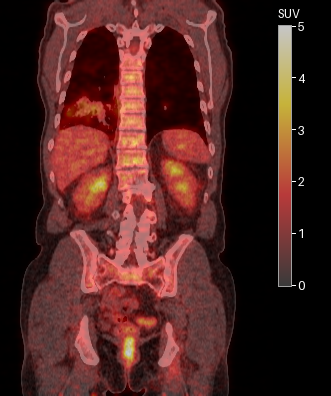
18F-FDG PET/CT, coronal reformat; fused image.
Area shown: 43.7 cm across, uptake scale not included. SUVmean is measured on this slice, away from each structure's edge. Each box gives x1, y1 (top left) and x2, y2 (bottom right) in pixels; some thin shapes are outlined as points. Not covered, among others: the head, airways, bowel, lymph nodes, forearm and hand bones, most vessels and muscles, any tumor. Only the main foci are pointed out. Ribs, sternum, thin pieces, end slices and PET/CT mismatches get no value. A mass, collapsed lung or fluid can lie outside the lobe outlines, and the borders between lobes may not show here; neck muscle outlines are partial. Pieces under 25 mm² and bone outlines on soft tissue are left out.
The plane lies in the back part of the trunk.
On this slice:
- Left kidney: x1=161 y1=160 x2=197 y2=207; SUVmean 2.3
- Right kidney: x1=72 y1=167 x2=111 y2=211; SUVmean 2.4
- Liver: x1=53 y1=126 x2=107 y2=190; SUVmean 1.9
- Left lower lobe: x1=145 y1=28 x2=205 y2=142; SUVmean 0.5
- Right lower lobe: outline 115,62 117,62 117,78 116,83 111,84 109,93 107,84 103,82 104,75 101,72 95,72 84,85 75,86 76,88 81,88 78,91 71,85 65,98 67,88 70,85 72,71 94,71 95,69 108,68 and x1=60 y1=126 x2=72 y2=128 and x1=60 y1=109 x2=63 y2=119 and x1=86 y1=126 x2=91 y2=127; SUVmean 0.7
- Left upper lobe: x1=183 y1=38 x2=187 y2=46
- Right upper lobe: x1=73 y1=26 x2=117 y2=70; SUVmean 0.6
- Spleen: x1=161 y1=129 x2=207 y2=162; SUVmean 1.7
- Left deep back muscles: x1=138 y1=4 x2=154 y2=25; SUVmean 0.8
- Right deep back muscles: x1=114 y1=6 x2=132 y2=25; SUVmean 0.8
- Left gluteus maximus: x1=189 y1=291 x2=223 y2=395; SUVmean 0.6
- Right gluteus maximus: x1=29 y1=282 x2=66 y2=395; SUVmean 0.5
- Left gluteus medius: x1=178 y1=242 x2=208 y2=305; SUVmean 0.6
- Right gluteus medius: x1=49 y1=236 x2=80 y2=292; SUVmean 0.6
- Left psoas: x1=154 y1=184 x2=165 y2=224 and x1=151 y1=176 x2=154 y2=181; SUVmean 0.9
- Right psoas: x1=105 y1=184 x2=116 y2=211
- Left ilium: x1=161 y1=235 x2=193 y2=296; SUVmean 1.5
- Left hip bone: x1=158 y1=321 x2=177 y2=367; SUVmean 1.1
- Right ilium: x1=70 y1=229 x2=97 y2=292; SUVmean 1.4
- Right hip bone: x1=74 y1=315 x2=99 y2=365; SUVmean 1.3
- Sacrum: x1=94 y1=253 x2=165 y2=294; SUVmean 1.7
- Left scapula: outline 208,11 214,11 215,13 212,22 206,28 205,36 210,56 211,108 208,108 209,68 203,28 187,23 187,21 194,24 204,23; SUVmean 1.0
- Right scapula: outline 56,13 62,13 66,22 71,24 79,23 83,19 83,22 71,25 66,30 66,40 59,60 58,91 56,89 56,73 59,54 64,42 64,30 54,20; SUVmean 1.1
- Vertebrae (parts of 17 levels): x1=131 y1=0 x2=134 y2=5 and x1=134 y1=9 x2=136 y2=16 and x1=131 y1=21 x2=138 y2=29 and x1=117 y1=24 x2=154 y2=38 and x1=124 y1=38 x2=130 y2=53 and x1=136 y1=38 x2=144 y2=55 and x1=120 y1=54 x2=142 y2=68 and x1=120 y1=71 x2=142 y2=83 and x1=120 y1=84 x2=144 y2=98 and x1=119 y1=99 x2=144 y2=112 and x1=119 y1=114 x2=144 y2=128 and x1=117 y1=131 x2=146 y2=147 and x1=115 y1=150 x2=147 y2=168 and x1=117 y1=169 x2=152 y2=189 and x1=123 y1=186 x2=153 y2=202 and x1=123 y1=205 x2=134 y2=234 and x1=112 y1=210 x2=119 y2=219 and x1=139 y1=210 x2=155 y2=232 and x1=118 y1=221 x2=132 y2=250 and x1=135 y1=223 x2=155 y2=250 and x1=107 y1=231 x2=113 y2=235 and x1=115 y1=238 x2=128 y2=258 and x1=144 y1=242 x2=146 y2=250 and x1=110 y1=248 x2=113 y2=252 and x1=134 y1=250 x2=143 y2=260 and x1=148 y1=251 x2=154 y2=256; SUVmean 2.1
- Right ribs: x1=107 y1=24 x2=114 y2=31 and x1=76 y1=32 x2=85 y2=40 and x1=117 y1=38 x2=123 y2=46 and x1=119 y1=51 x2=122 y2=59 and x1=70 y1=53 x2=75 y2=61 and x1=64 y1=71 x2=69 y2=82 and x1=59 y1=92 x2=64 y2=104 and x1=54 y1=114 x2=59 y2=127 and x1=48 y1=139 x2=52 y2=149 and x1=49 y1=171 x2=52 y2=181
- Left ribs: x1=155 y1=24 x2=163 y2=31 and x1=184 y1=36 x2=193 y2=46 and x1=145 y1=38 x2=150 y2=48 and x1=142 y1=54 x2=144 y2=61 and x1=194 y1=62 x2=199 y2=72 and x1=197 y1=83 x2=202 y2=91 and x1=200 y1=101 x2=205 y2=113 and x1=205 y1=122 x2=209 y2=134 and x1=208 y1=143 x2=213 y2=155 and x1=208 y1=167 x2=212 y2=177 and x1=204 y1=193 x2=207 y2=202
Increased uptake in or close to the right kidney lies at x1=98 y1=182 x2=102 y2=185; peak SUV 4.3 in this picture.
Further areas of uptake in the abdomen or pelvis: x1=125 y1=340 x2=131 y2=356; peak above SUV 5, the top of the scale.